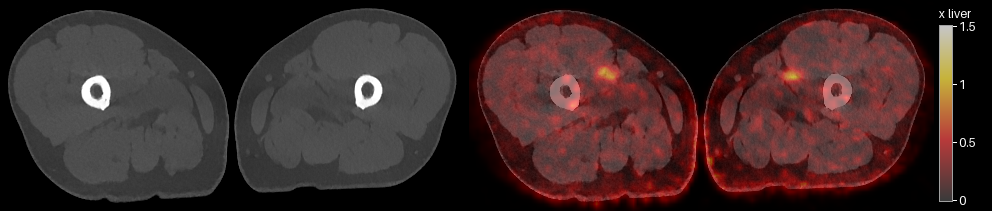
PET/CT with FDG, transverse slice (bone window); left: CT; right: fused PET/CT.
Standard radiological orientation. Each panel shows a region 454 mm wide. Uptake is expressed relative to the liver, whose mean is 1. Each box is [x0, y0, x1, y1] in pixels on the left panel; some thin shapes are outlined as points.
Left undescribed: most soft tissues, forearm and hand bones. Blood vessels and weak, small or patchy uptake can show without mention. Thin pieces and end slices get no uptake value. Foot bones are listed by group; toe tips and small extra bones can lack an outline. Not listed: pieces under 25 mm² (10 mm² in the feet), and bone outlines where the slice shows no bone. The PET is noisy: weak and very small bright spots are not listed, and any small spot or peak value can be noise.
Thighs.
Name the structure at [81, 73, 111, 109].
Right femur, mean uptake 0.2 times the liver's.
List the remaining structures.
Left femur: [354, 71, 382, 109]; mean uptake 0.3 times the liver's